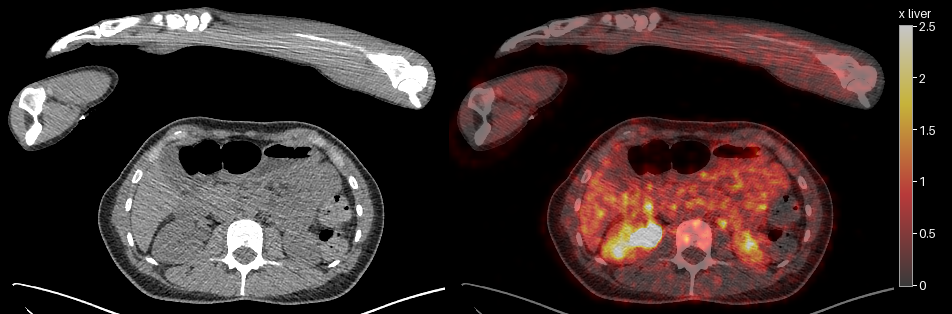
18F-FDG PET/CT, axial slice; left: CT; right: fused PET/CT.
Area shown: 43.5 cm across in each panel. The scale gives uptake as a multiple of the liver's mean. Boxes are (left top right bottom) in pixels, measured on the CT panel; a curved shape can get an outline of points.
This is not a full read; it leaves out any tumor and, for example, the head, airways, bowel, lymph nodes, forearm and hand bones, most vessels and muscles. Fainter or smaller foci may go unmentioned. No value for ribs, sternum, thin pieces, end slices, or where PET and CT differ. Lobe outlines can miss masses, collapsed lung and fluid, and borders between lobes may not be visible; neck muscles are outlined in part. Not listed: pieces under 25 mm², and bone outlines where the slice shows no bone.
Abdomen.
Outlined structures:
Gallbladder: (159 148 189 188); mean uptake 0.5 times the liver's
Left kidney: (283 231 319 262); mean uptake 1.4 times the liver's
Right kidney: (153 218 201 264); mean uptake 1.9 times the liver's
Liver: (131 155 181 251); mean uptake on this slice 1.0 times the whole liver's mean
Pancreas: (202 185 236 204); mean uptake 0.7 times the liver's
Stomach: (225 143 319 179); mean uptake 0.6 times the liver's
Aorta: (243 202 258 216)
Inferior vena cava: (213 203 233 219); mean uptake 1.0 times the liver's
Left deep back muscles: (247 266 317 294); mean uptake 0.2 times the liver's
Right deep back muscles: (168 264 238 294); mean uptake 0.2 times the liver's
Left psoas: (265 227 280 256); mean uptake 0.2 times the liver's
Right psoas: (207 227 223 252); mean uptake 0.3 times the liver's
Left humerus: (398 78 421 106); mean uptake 0.4 times the liver's
Right humerus: (19 88 45 144); mean uptake 0.2 times the liver's
Vertebra: outline 241,220 254,221 260,226 261,259 278,263 264,263 248,269 244,275 243,294 241,270 235,266 230,268 221,260 228,254 228,227; mean uptake 0.8 times the liver's
Right ribs: (133 170 141 182) and (125 200 130 209) and (127 233 132 245) and (147 258 157 265)
Left ribs: (350 176 357 188) and (358 206 361 214) and (356 230 360 240) and (329 261 338 266)
On PET there is increased uptake at (297 237 304 249), in or next to the left kidney (peak above 2.5 times the liver's mean, the top of the scale). Increased uptake in or close to the right kidney lies at (163 222 212 257); peak above 2.5 times the liver's mean, the top of the scale.